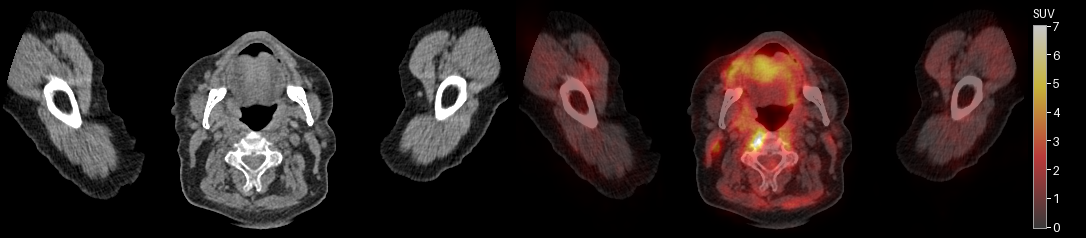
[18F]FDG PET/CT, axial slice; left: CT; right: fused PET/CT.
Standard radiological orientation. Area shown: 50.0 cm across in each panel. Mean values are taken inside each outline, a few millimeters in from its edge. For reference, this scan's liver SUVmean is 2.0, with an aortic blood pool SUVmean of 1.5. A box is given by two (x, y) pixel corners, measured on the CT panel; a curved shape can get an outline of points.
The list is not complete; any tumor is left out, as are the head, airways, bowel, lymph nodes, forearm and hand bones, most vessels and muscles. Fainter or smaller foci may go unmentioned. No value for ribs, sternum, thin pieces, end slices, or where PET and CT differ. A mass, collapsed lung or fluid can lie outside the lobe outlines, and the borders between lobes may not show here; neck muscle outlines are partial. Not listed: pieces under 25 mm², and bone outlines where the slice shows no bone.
Level of the upper cervical spine.
The left humerus is at (435, 74)-(465, 121), mean SUV 0.7. The right humerus is at (44, 76)-(81, 128), mean SUV 1.1. The cervical vertebrae (parts of two levels) are at (246, 132)-(259, 137) and outline (263, 138) (270, 143) (268, 150) (279, 152) (282, 159) (260, 174) (259, 190) (254, 185) (244, 190) (248, 180) (246, 175) (226, 162) (224, 157) (228, 152) (236, 152) (235, 144) (241, 140) (253, 144).
Focal uptake at the level of the upper neck, right of the midline, next to the spine, at (219, 105)-(250, 154): peak above the display maximum of SUV 7. An area of increased uptake lies at the level of the upper neck, over 4 cm in front of the spine, near the midline, covering (208, 52)-(285, 106); SUV up to 5.1 here. A focus of increased uptake lies at the level of the upper neck, left of the midline, next to the spine, at (261, 126)-(275, 151); SUV up to 4.0 here. Focal uptake at the level of the upper neck, far right of the midline, at (196, 141)-(204, 152): SUV up to 3.9 here. There is a focus of increased uptake at the level of the upper neck, right of the midline, in front of the spine (SUV up to 3.1 here), at (221, 88)-(228, 97). Uptake next to a vertebra can come from degenerative change or muscle, though infection, inflammation or a tumor can look alike.